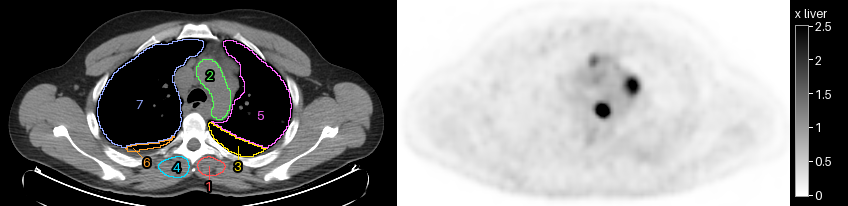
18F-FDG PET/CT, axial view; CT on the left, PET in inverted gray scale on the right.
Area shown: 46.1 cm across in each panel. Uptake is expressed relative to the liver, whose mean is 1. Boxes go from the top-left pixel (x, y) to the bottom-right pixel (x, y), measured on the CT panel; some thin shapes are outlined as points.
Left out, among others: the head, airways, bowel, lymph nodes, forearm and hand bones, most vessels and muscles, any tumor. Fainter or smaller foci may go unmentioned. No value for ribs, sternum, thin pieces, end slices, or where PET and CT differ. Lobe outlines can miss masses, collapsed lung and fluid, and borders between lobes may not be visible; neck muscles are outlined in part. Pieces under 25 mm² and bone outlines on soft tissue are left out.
Thoracic level.
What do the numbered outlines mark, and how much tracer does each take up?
1: left paraspinal muscles, about 0.3 x liver
2: aorta, about 0.7 x liver
3: lower lobe of the left lung
4: right paraspinal muscles, about 0.3 x liver
5: upper lobe of the left lung, about 0.3 x liver
6: lower lobe of the right lung
7: upper lobe of the right lung, about 0.3 x liver
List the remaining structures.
Left scapula: outline (327, 126) (337, 129) (335, 135) (324, 137) (312, 150) (296, 159) (288, 167) (286, 177) (265, 178) (275, 168) (309, 150)
Right scapula: outline (58, 126) (66, 129) (72, 142) (80, 150) (119, 171) (123, 178) (104, 177) (103, 169) (93, 158) (79, 151) (65, 136) (54, 134) (53, 130)
Sternum: (179, 23) to (213, 37)
Vertebrae (parts of two levels): (190, 114) to (202, 120) and outline (188, 116) (203, 122) (203, 142) (216, 150) (220, 157) (204, 153) (192, 162) (181, 153) (165, 155) (168, 150) (182, 144) (183, 123)
Right ribs: (135, 35) to (157, 54) and (93, 76) to (106, 98) and (88, 114) to (97, 136) and outline (180, 133) (180, 140) (170, 145) (164, 153) (134, 166) (122, 164) (106, 153) (109, 148) (133, 159) (148, 156) (170, 144)
Left ribs: (240, 38) to (263, 58) and (287, 80) to (297, 103) and (285, 121) to (297, 143) and outline (207, 132) (235, 156) (255, 158) (275, 152) (275, 157) (259, 166) (244, 164) (223, 155) (211, 145) (205, 136)
Focal uptake in the chest, near the midline, next to the aorta and the spine, at (197, 102) to (212, 118): peak above the display maximum of 2.5 x liver. Focal uptake in the chest, left of the midline, next to the upper lobe of the left lung and the aorta, at (229, 77) to (242, 95): peak above the display maximum of 2.5 x liver.